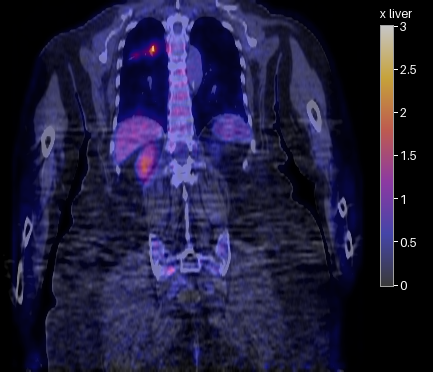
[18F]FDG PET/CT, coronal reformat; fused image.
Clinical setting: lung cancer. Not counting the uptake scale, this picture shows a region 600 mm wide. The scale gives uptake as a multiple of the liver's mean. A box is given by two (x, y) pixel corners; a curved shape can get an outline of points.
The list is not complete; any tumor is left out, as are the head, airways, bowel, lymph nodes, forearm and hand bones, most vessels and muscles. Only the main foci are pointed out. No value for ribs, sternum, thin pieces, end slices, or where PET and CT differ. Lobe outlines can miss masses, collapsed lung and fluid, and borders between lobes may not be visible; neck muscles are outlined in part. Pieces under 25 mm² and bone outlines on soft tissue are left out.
The plane lies in the back part of the trunk.
Right kidney at (135, 147)-(153, 177). Liver, (115, 116)-(161, 162), here 1.0 times the whole liver's mean. Left lower lobe, (191, 41)-(244, 130), mean uptake 0.3 times the liver's. Right lower lobe, (118, 44)-(167, 130), mean uptake 0.4 times the liver's. The left upper lobe is at (191, 19)-(237, 55), mean uptake 0.2 times the liver's. The right upper lobe is at (125, 19)-(163, 55), mean uptake 0.3 times the liver's. Spleen (212, 116)-(249, 143): mean uptake 0.8 times the liver's. The aorta is at (187, 47)-(201, 90), mean uptake 0.7 times the liver's. The left deep back muscles are at (190, 169)-(226, 252) and (180, 0)-(195, 15), mean uptake 0.3 times the liver's. Right deep back muscles (146, 184)-(184, 252) and (159, 3)-(174, 18): mean uptake 0.3 times the liver's. The left gluteus maximus is at (211, 244)-(282, 371), mean uptake 0.2 times the liver's. Right gluteus maximus, (103, 247)-(176, 371), mean uptake 0.3 times the liver's. The left ilium is at (215, 231)-(230, 274), mean uptake 0.7 times the liver's. Right ilium (149, 234)-(163, 277): mean uptake 0.7 times the liver's. Sacrum, (159, 247)-(221, 277), mean uptake 0.6 times the liver's. The left humerus is at (307, 100)-(321, 130), mean uptake 0.2 times the liver's. Right humerus, (41, 128)-(54, 155), mean uptake 0.2 times the liver's. The left scapula is at outline (217, 3) (222, 3) (223, 6) (234, 6) (234, 8) (230, 9) (230, 15) (235, 16) (236, 19) (243, 19) (247, 25) (247, 37) (254, 38) (255, 46) (249, 46) (242, 22) (230, 18) (226, 9) (221, 8). The right scapula is at outline (126, 13) (130, 13) (129, 18) (125, 18) (123, 27) (121, 27) (117, 33) (114, 33) (113, 37) (109, 38) (108, 43) (106, 44) (105, 62) (101, 62) (100, 56) (101, 53) (104, 52) (105, 41) (109, 37) (111, 31) (122, 24) (122, 16) (125, 16). Vertebrae (parts of 16 levels) (176, 0)-(178, 8) and (168, 13)-(186, 21) and (168, 22)-(186, 40) and (168, 41)-(185, 55) and (168, 56)-(184, 65) and (169, 66)-(185, 77) and (171, 78)-(187, 90) and (169, 91)-(189, 102) and (168, 103)-(192, 121) and (168, 122)-(192, 137) and (167, 141)-(177, 152) and (185, 141)-(192, 149) and (164, 156)-(204, 183) and (171, 175)-(174, 183) and (193, 175)-(197, 180) and (182, 184)-(186, 199) and (185, 203)-(187, 215) and (185, 216)-(188, 230) and (185, 231)-(189, 240): mean uptake 0.8 times the liver's. Right ribs: (126, 22)-(135, 30) and (163, 22)-(167, 30) and (119, 38)-(124, 49) and (117, 56)-(121, 68) and (116, 75)-(119, 87) and (116, 97)-(118, 105) and (113, 116)-(115, 127) and (110, 141)-(113, 152) and (116, 166)-(118, 174). Left ribs at (187, 22)-(192, 30) and (223, 22)-(232, 30) and (235, 41)-(241, 49) and (240, 59)-(244, 68) and (240, 75)-(244, 83) and (243, 94)-(247, 105) and (248, 116)-(251, 124) and (251, 141)-(255, 152) and (243, 159)-(247, 168).
There is a focus of increased uptake in the right lung field, in or next to the right upper lobe (peak uptake 2.1 times the liver's mean), at (148, 44)-(156, 55).